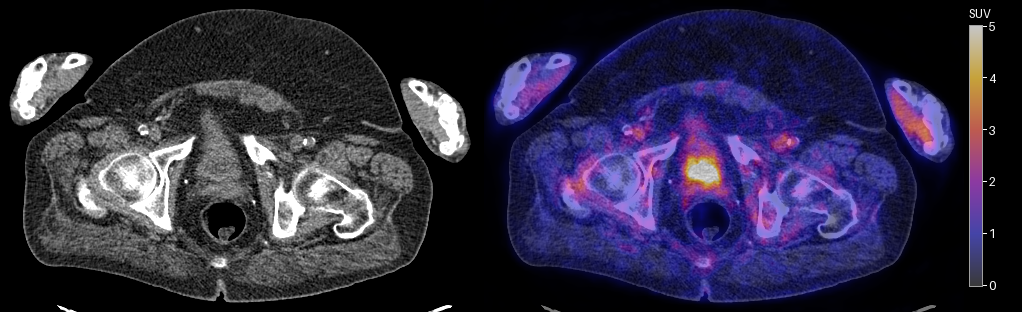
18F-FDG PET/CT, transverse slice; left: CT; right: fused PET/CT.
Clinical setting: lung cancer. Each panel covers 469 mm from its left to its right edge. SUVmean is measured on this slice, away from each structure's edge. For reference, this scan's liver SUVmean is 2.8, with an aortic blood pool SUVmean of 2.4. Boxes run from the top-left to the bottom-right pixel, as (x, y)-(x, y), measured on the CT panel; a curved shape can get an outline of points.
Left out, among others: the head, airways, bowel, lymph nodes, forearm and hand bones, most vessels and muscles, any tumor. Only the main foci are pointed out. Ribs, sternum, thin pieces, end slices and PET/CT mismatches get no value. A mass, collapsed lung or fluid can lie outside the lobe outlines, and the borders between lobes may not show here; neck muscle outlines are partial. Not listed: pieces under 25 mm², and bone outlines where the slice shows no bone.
Pelvis.
[{"structure": "bladder", "location": "(196, 113)-(240, 179)", "uptake": "peak above the display maximum of SUV 5"}, {"structure": "left femoral artery", "location": "(303, 137)-(315, 147)"}, {"structure": "right femoral artery", "location": "(137, 125)-(147, 135)"}, {"structure": "left femoral vein", "location": "(290, 136)-(302, 150)"}, {"structure": "right femoral vein", "location": "(148, 126)-(161, 139)"}, {"structure": "left gluteus maximus", "location": "(240, 233)-(392, 284)", "uptake": "mean SUV 0.7"}, {"structure": "right gluteus maximus", "location": "(48, 217)-(193, 276)", "uptake": "mean SUV 0.8"}, {"structure": "right gluteus medius", "location": "(59, 172)-(81, 207)", "uptake": "mean SUV 1.2"}, {"structure": "left iliopsoas muscle", "location": "(322, 143)-(353, 179)", "uptake": "mean SUV 1.3"}, {"structure": "right iliopsoas muscle", "location": "(105, 125)-(130, 145)", "uptake": "mean SUV 1.0"}, {"structure": "left acetabulum and ischium", "location": "(273, 185)-(304, 238)", "uptake": "mean SUV 1.5"}, {"structure": "left superior pubic ramus", "location": "(242, 136)-(273, 164)", "uptake": "mean SUV 1.4"}, {"structure": "right pelvic bone around the acetabulum", "location": "outline (191, 137) (195, 138) (189, 153) (177, 159) (169, 171) (167, 215) (170, 228) (166, 230) (131, 205) (159, 185) (159, 169) (146, 159) (150, 159) (150, 152) (179, 145)", "uptake": "mean SUV 1.5"}, {"structure": "coccyx or lowest sacrum", "location": "(213, 259)-(226, 267)"}, {"structure": "left femur", "location": "(292, 167)-(373, 237)", "uptake": "mean SUV 1.0"}, {"structure": "right femur", "location": "(95, 152)-(156, 203) and (78, 181)-(102, 212)", "uptake": "mean SUV 1.0"}]
Increased uptake in or close to the bladder lies at (203, 159)-(234, 183); peak above the display maximum of SUV 5.